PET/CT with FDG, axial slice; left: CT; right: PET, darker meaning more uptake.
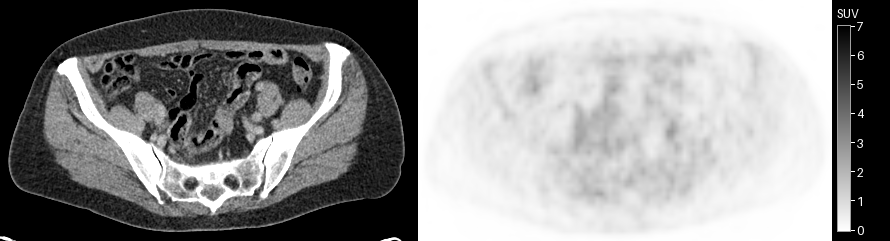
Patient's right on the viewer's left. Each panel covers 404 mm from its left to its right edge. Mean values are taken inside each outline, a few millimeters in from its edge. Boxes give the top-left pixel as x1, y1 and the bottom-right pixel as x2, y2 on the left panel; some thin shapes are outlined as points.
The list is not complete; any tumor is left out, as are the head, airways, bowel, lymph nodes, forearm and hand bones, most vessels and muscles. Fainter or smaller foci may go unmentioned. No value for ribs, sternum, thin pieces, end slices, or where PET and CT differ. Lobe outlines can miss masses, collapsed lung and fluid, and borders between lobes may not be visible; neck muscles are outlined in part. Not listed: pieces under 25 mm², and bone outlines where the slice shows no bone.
The slice passes through the pelvis.
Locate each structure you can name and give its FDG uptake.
Structures:
Left iliac artery: x1=256 y1=83 x2=263 y2=90
Right iliac artery: x1=156 y1=101 x2=166 y2=116
Left iliac vein: x1=252 y1=112 x2=261 y2=122
Right iliac vein: x1=153 y1=114 x2=163 y2=125
Left deep back muscles: x1=225 y1=200 x2=247 y2=211
Right deep back muscles: x1=179 y1=201 x2=207 y2=214; SUVmean about 0.8
Left gluteus maximus: outline 344,146 354,147 354,157 343,171 305,185 281,199 272,199 282,181 301,164; SUVmean about 0.6
Right gluteus maximus: outline 56,152 90,158 115,167 146,189 169,209 169,213 156,213 120,194 76,179 56,159; SUVmean about 0.6
Left gluteus medius: outline 353,75 360,78 364,87 364,111 358,130 340,142 296,159 296,152 305,137 342,105; SUVmean about 0.7
Right gluteus medius: outline 51,91 61,95 71,120 84,131 117,147 126,157 127,165 51,145 44,130 45,103; SUVmean about 0.6
Right gluteus minimus: outline 62,80 66,80 74,92 80,110 103,134 88,130 73,116 62,90; SUVmean about 0.7
Left iliacus: outline 325,61 329,66 326,99 306,119 284,128 278,126 278,118 290,101 315,97 321,85; SUVmean about 0.7
Left psoas: x1=256 y1=84 x2=281 y2=114; SUVmean about 0.9
Right iliopsoas: x1=88 y1=86 x2=155 y2=133; SUVmean about 0.8
Left ilium: outline 327,43 338,44 348,51 340,66 337,99 304,132 288,168 266,196 261,196 267,176 264,158 273,135 300,126 329,96 330,52 325,46; SUVmean about 1.2
Right ilium: outline 68,58 77,60 78,73 98,113 111,126 135,135 151,146 160,164 155,184 158,199 136,174 115,138 88,119 82,110 75,87 58,70 59,64; SUVmean about 1.2
Sacrum: x1=155 y1=138 x2=271 y2=213; SUVmean about 1.6